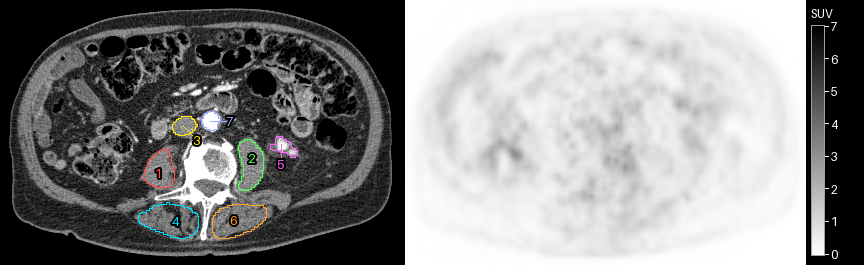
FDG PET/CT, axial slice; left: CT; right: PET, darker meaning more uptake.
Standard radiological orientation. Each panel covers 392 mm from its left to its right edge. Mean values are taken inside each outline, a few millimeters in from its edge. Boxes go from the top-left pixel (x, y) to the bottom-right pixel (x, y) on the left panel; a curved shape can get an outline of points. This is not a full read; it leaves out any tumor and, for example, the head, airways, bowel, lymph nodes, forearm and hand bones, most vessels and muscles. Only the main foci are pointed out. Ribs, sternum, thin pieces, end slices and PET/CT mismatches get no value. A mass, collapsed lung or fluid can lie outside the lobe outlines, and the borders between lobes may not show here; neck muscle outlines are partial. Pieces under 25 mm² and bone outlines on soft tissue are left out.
The slice passes through the abdomen.
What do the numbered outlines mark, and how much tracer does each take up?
1: right psoas, SUVmean 0.8
2: left psoas, SUVmean 0.8
3: inferior vena cava, SUVmean 1.4
4: right deep back muscles, SUVmean 0.7
5: left kidney
6: left deep back muscles, SUVmean 1.1
7: aorta, SUVmean 1.7
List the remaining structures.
Pancreas: (178, 101) to (186, 106)
Vertebra: outline (196, 141) (216, 147) (229, 144) (235, 164) (234, 175) (228, 184) (206, 177) (192, 182) (192, 186) (207, 198) (227, 188) (232, 195) (222, 203) (215, 201) (209, 208) (205, 238) (199, 235) (204, 221) (202, 201) (193, 203) (178, 198) (155, 198) (183, 186) (186, 181) (184, 161) (189, 158); SUVmean 1.7